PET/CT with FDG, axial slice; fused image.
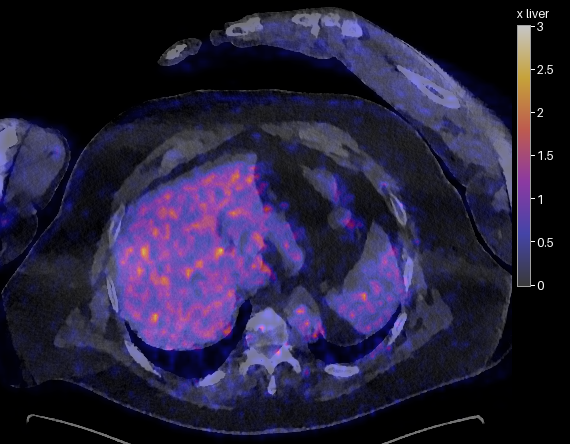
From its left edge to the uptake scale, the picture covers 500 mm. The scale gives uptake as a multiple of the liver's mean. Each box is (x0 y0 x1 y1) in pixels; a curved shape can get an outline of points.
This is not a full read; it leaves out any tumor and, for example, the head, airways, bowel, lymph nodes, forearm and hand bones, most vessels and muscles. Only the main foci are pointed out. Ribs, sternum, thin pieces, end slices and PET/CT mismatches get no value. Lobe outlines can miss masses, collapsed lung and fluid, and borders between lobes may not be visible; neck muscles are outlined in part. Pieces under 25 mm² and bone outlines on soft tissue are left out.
Level of the lung bases and upper abdomen.
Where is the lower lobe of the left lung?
Outline 396,315 383,340 355,360 325,361 308,346 321,338 338,349 355,347 377,335.
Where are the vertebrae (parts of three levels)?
At (245 316 287 344) and (276 347 286 355) and (247 352 300 374) and (269 378 275 394).
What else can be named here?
Left ribs: (391 194 407 226) and (403 259 411 292) and (388 314 405 346) and (320 364 356 376)
Liver: (112 153 263 349); mean uptake on this slice 1.0 times the whole liver's mean
Lower lobe of the right lung: outline 247,302 251,309 234,348 214,371 200,377 183,377 158,366 129,337 129,332 153,350 200,352 220,344 232,334 242,306; about 0.2 x liver
Portal or splenic vein: (218 238 228 248)
Left paraspinal muscles: (278 368 333 393); about 0.2 x liver
IVC: (232 273 249 289)
Aorta: (285 301 318 334); about 0.8 x liver
Spleen: (328 223 401 332); about 0.6 x liver
Right ribs: (109 207 123 246) and (107 280 117 312) and (126 342 160 376) and (200 370 226 386)
Stomach with its contents: (262 210 303 268); about 0.7 x liver
Right paraspinal muscles: (209 368 265 400); about 0.3 x liver